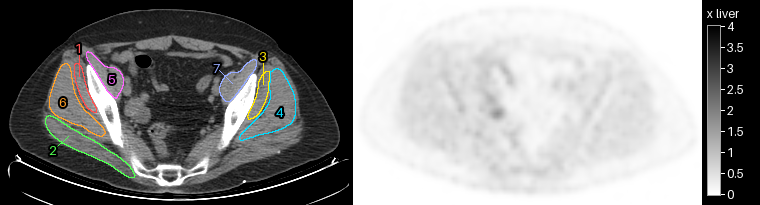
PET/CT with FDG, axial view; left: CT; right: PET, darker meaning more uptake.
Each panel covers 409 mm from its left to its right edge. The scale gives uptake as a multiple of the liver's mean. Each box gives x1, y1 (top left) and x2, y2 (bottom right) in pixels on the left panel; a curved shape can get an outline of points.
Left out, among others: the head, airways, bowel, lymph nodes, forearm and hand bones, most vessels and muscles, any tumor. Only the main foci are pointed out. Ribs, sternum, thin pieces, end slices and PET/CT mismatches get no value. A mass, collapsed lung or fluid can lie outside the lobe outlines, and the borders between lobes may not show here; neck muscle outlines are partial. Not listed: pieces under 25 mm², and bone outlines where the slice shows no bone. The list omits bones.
Pelvis.
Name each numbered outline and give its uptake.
1: right gluteus minimus
2: right gluteus maximus, mean uptake 0.5 times the liver's
3: left gluteus minimus, mean uptake 0.4 times the liver's
4: left gluteus medius, mean uptake 0.5 times the liver's
5: right iliopsoas, mean uptake 0.5 times the liver's
6: right gluteus medius, mean uptake 0.6 times the liver's
7: left iliopsoas, mean uptake 0.5 times the liver's
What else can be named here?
Left external iliac artery: x1=214 y1=78 x2=219 y2=83
Right external iliac artery: x1=125 y1=78 x2=129 y2=84
Left external iliac vein: x1=211 y1=84 x2=218 y2=95
Right external iliac vein: x1=123 y1=85 x2=130 y2=95
Left gluteus maximus: outline 286,130 297,133 296,140 289,146 268,156 241,163 218,175 208,175 209,170 241,147; mean uptake 0.4 times the liver's